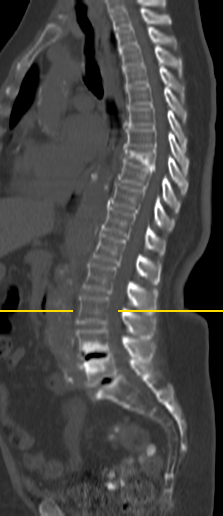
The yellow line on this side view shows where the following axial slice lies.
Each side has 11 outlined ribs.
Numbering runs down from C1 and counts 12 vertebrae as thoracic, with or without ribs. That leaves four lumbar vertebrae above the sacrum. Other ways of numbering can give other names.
Level: L2.
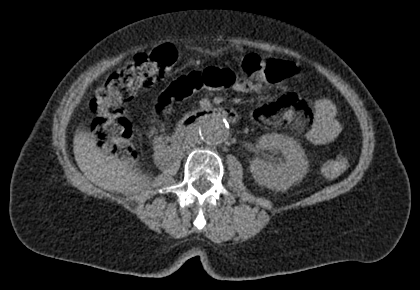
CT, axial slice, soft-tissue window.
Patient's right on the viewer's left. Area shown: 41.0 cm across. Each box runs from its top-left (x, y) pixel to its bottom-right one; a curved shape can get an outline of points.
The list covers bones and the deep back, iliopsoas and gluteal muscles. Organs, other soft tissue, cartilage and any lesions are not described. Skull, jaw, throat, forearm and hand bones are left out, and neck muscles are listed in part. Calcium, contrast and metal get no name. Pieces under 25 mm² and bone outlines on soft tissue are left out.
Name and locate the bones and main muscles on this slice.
[{"structure": "part of L1", "location": "(194, 212) to (204, 228) and (186, 195) to (193, 202)"}, {"structure": "L2 vertebra", "location": "(160, 150) to (225, 205)"}, {"structure": "left deep back muscles", "location": "(208, 200) to (262, 240)"}, {"structure": "right deep back muscles", "location": "(139, 197) to (193, 236)"}, {"structure": "left psoas", "location": "(226, 157) to (242, 188)"}, {"structure": "right psoas", "location": "(156, 150) to (179, 183)"}]